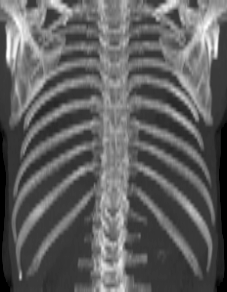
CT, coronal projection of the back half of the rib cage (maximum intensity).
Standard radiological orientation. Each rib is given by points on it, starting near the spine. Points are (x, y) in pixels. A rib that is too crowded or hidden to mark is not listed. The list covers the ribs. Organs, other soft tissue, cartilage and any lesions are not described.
Right 1st rib: (83, 6) (63, 15)
Right 2nd rib: (83, 16)
Right 3rd rib: (84, 29) (63, 31)
Right 4th rib: (85, 45) (65, 50)
Right 5th rib: (85, 62) (64, 66)
Right 6th rib: (85, 81) (64, 86) (43, 98)
Right 7th rib: (85, 103) (64, 109) (43, 121)
Right 8th rib: (85, 125) (65, 134) (44, 147)
Right 9th rib: (84, 146) (64, 159) (43, 172)
Right 10th rib: (84, 169) (62, 186) (40, 208)
Right 11th rib: (82, 203) (60, 228) (38, 258)
Left 1st rib: (141, 7)
Left 2nd rib: (142, 16)
Left 3rd rib: (143, 28)
Left 4th rib: (143, 47)
Left 5th rib: (143, 62) (164, 66)
Left 6th rib: (144, 81) (164, 84) (185, 99)
Left 7th rib: (143, 101) (164, 108) (185, 122)
Left 8th rib: (144, 126) (165, 135) (185, 146)
Left 9th rib: (144, 145) (164, 158) (184, 171)
Left 10th rib: (143, 168) (162, 182) (182, 200)
Left 11th rib: (141, 194) (160, 218) (180, 243)
Left 12th rib: (139, 219)